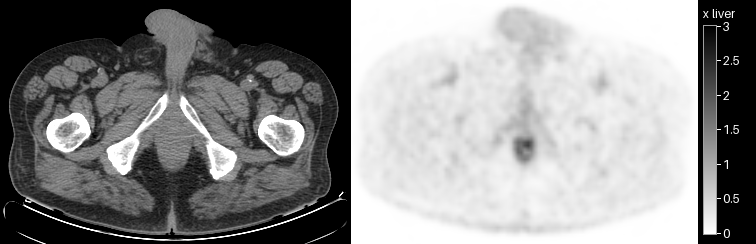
PET/CT with FDG, transverse slice; left: CT; right: PET, darker meaning more uptake.
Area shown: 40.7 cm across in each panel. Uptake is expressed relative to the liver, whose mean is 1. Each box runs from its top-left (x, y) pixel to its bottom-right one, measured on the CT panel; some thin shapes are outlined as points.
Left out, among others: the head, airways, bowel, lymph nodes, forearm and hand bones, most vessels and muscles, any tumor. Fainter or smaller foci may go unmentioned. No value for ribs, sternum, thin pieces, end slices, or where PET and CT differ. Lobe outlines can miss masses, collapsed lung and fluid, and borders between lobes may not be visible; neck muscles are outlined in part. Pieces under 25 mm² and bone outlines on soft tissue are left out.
The slice passes through the pelvis.
[{"structure": "left gluteus maximus", "location": "(193, 161) to (308, 218)", "uptake": "about 0.3 x liver"}, {"structure": "right gluteus maximus", "location": "(37, 155) to (151, 213)", "uptake": "about 0.3 x liver"}, {"structure": "left iliopsoas muscle", "location": "(259, 96) to (276, 116)", "uptake": "about 0.2 x liver"}, {"structure": "right iliopsoas muscle", "location": "(71, 94) to (89, 113)", "uptake": "about 0.4 x liver"}, {"structure": "left ischium and pubis", "location": "outline (181, 97) (192, 107) (210, 138) (236, 156) (232, 168) (217, 179) (210, 172) (211, 163) (206, 144) (179, 105)", "uptake": "about 0.3 x liver"}, {"structure": "right ischium and pubis", "location": "outline (164, 95) (168, 101) (165, 107) (138, 135) (138, 144) (128, 171) (124, 174) (119, 172) (109, 159) (107, 149) (130, 137)", "uptake": "about 0.4 x liver"}, {"structure": "left femur", "location": "(258, 115) to (304, 155)", "uptake": "about 0.3 x liver"}, {"structure": "right femur", "location": "(46, 113) to (90, 152)", "uptake": "about 0.4 x liver"}]